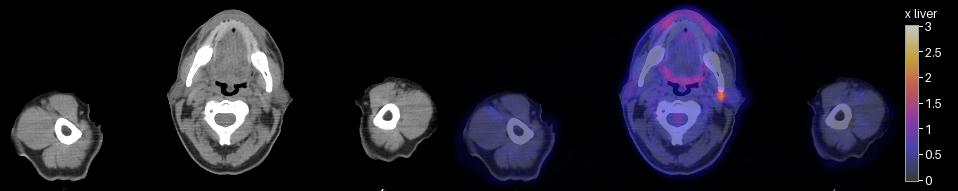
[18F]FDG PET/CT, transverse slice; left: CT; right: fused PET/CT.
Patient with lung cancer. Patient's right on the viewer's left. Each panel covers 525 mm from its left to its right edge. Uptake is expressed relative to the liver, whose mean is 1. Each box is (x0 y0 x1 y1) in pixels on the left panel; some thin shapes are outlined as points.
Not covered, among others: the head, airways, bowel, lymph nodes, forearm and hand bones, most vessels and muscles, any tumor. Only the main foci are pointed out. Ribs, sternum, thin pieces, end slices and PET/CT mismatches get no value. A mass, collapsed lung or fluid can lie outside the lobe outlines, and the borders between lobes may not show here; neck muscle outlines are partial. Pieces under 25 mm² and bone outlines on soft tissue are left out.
Level of the upper cervical spine.
Left humerus, (374 104 399 128), mean uptake 0.2 times the liver's. Right humerus (55 119 80 143): mean uptake 0.3 times the liver's. Cervical vertebra (205 101 247 144): mean uptake 0.6 times the liver's.
Focal uptake at the level of the upper neck, far left of the midline, at (265 90 273 100): peak uptake 2.2 times the liver's mean.